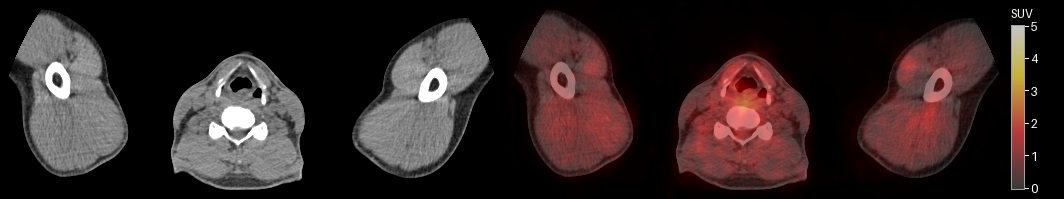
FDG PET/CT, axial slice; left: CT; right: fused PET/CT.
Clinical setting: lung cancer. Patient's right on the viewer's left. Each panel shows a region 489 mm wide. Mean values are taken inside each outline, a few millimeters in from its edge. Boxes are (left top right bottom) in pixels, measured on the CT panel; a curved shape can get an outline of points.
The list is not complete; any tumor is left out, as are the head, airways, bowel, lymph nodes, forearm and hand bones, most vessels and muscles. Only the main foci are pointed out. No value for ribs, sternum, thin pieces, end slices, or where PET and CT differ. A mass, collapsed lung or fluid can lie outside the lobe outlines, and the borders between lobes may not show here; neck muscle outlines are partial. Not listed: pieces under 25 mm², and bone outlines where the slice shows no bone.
The slice passes through the middle of the neck.
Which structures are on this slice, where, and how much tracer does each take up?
Structures:
Left deep back muscles (part): (247 149 256 161)
Right deep back muscles (part): (213 153 221 160)
Left humerus: (419 67 447 102); SUVmean 0.9
Right humerus: (45 61 69 99); SUVmean 0.7
Cervical vertebrae (parts of two levels): (226 108 250 125) and (222 112 233 127) and (243 114 253 127) and (209 122 227 137) and (246 123 267 137) and (234 138 244 144)